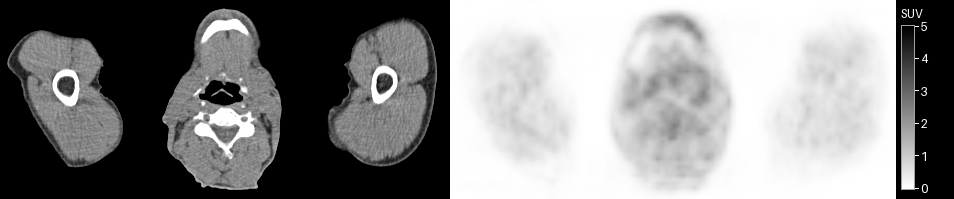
18F-FDG PET/CT, axial slice; CT on the left, PET in inverted gray scale on the right.
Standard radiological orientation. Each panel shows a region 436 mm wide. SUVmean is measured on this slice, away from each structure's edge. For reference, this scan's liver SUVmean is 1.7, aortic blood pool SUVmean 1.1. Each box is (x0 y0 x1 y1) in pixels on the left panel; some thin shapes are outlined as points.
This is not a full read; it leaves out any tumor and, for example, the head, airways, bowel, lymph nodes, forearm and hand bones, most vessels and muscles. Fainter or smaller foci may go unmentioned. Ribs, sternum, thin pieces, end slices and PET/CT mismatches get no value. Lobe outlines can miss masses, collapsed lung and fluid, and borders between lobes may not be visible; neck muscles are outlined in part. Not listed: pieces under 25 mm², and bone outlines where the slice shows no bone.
Level of the middle cervical spine.
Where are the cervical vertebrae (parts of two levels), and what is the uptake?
Outline 220,109 231,109 238,115 249,112 252,118 249,121 252,134 241,135 232,142 228,149 231,158 224,154 223,147 214,138 195,131 209,129 218,141 229,144 240,131 240,126 237,123 210,123 209,115 and (195 112 203 118) and (195 122 208 129); SUVmean 1.8.
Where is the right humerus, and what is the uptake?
At (53 70 79 106); SUVmean 0.8.
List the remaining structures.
Left humerus: (371 66 396 104); SUVmean 0.7